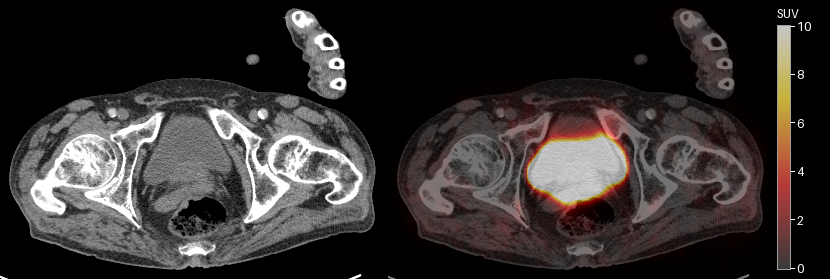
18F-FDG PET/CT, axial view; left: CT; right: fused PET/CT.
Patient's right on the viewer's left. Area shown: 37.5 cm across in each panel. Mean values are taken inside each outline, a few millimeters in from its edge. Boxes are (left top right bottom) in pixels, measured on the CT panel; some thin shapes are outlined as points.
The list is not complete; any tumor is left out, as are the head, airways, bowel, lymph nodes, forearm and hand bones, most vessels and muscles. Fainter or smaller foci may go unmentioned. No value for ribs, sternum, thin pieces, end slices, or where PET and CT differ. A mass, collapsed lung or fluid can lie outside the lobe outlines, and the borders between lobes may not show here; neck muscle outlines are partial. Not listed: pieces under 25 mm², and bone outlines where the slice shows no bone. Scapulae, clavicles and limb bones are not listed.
Pelvic level.
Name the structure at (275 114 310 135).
Left iliopsoas, SUVmean 0.2.
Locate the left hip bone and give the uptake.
Outline 206,108 227,111 259,137 254,151 257,161 260,165 271,166 288,183 287,190 259,218 246,221 254,196 246,165 246,143 236,132 230,138 218,135; SUVmean 0.4.
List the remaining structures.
Coccyx or lowest sacrum: (184 242 208 255)
Left iliac or femoral vein: (249 111 257 121)
Left iliac or femoral artery: (258 108 267 119)
Right iliac or femoral vein: (117 108 128 119)
Right hip bone: outline 158,111 163,111 159,132 153,141 140,146 131,173 130,199 136,216 134,222 110,205 89,198 86,193 92,186 107,182 120,172 123,154 120,146 112,141 111,134 139,125; SUVmean 0.4
Right gluteus maximus: (37 216 171 261); SUVmean 0.5
Left gluteus maximus: outline 326,208 354,215 344,221 283,236 239,255 223,252 229,240 252,226 288,214; SUVmean 0.3
Right iliopsoas: (78 113 105 130); SUVmean 0.2
Right iliac or femoral artery: (108 108 116 116)
There is increased uptake at (139 130 240 206) (peak above SUV 10, the top of the scale).